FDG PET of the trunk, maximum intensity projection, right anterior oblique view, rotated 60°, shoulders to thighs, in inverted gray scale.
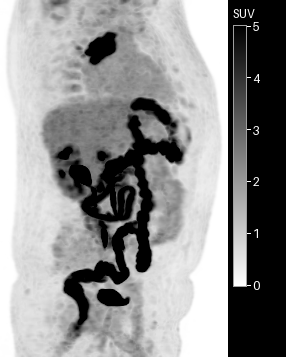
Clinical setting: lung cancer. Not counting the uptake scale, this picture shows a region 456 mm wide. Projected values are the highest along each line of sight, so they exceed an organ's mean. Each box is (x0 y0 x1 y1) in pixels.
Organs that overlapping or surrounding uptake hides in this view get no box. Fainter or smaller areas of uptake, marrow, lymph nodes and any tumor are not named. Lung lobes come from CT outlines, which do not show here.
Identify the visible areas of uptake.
[{"structure": "liver", "location": "(41 96 172 207)", "uptake": "around SUV 2.5 as projected"}, {"structure": "right kidney", "location": "(49 136 95 206)", "uptake": "peak above the display maximum of SUV 5"}, {"structure": "left kidney", "location": "(89 140 132 202)", "uptake": "peak above the display maximum of SUV 5"}, {"structure": "bladder", "location": "(94 287 134 309)", "uptake": "peak above the display maximum of SUV 5"}]
Increased uptake in the chest, near the midline covers (84 31 117 64) (peak above the display maximum of SUV 5). Increased uptake in the lower chest or upper abdomen, left of the midline covers (129 97 177 129) (peak above the display maximum of SUV 5). There is a focus of increased uptake at the level of the lower neck, 13 cm right of the midline (SUV up to 3.5 here), at (50 0 63 6).
There is also increased uptake at (62 154 154 330) and (127 114 145 149) on this projection (highest among them: peak above the display maximum of SUV 5).